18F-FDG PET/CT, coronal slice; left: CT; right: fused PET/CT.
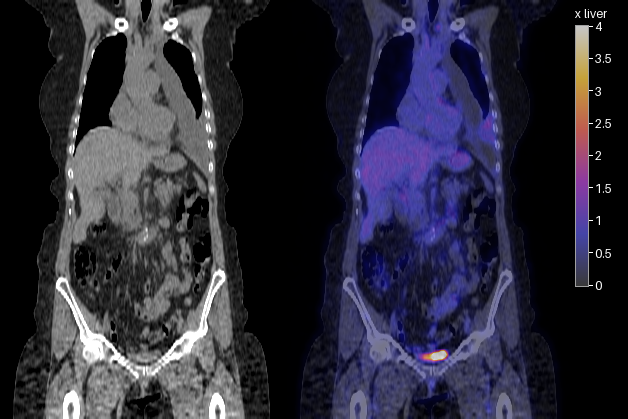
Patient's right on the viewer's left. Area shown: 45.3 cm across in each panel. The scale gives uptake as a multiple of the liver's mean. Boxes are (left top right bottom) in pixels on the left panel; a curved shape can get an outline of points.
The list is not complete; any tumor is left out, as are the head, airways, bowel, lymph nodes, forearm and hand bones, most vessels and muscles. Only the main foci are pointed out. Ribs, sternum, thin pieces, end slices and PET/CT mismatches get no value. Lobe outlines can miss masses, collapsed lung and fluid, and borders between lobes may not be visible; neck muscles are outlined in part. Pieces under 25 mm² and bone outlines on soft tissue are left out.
The plane lies in the middle of the trunk.
Urinary bladder (128 350 161 362): peak above 4 times the liver's mean, the top of the scale. The liver is at (72 125 167 243), here 1.0 times the whole liver's mean. The right lower lobe is at outline 86,125 94,125 94,127 88,127 85,133 81,134 81,137 76,143 76,134 78,133 78,128 85,128 and (98 119 110 124). Right middle lobe (79 84 117 127): mean uptake 0.2 times the liver's. Left upper lobe, (163 41 201 118), mean uptake 0.3 times the liver's. Right upper lobe, (86 34 126 87), mean uptake 0.2 times the liver's. The pancreas is at (120 191 137 230) and (155 178 182 205), mean uptake 0.7 times the liver's. Spleen at (193 172 205 193). Stomach, (153 153 185 171), mean uptake 1.0 times the liver's. Left thyroid lobe: (150 6 158 18). Right thyroid lobe: (135 6 141 18). Myocardium at outline 153,103 161,103 162,106 167,106 168,109 171,109 173,113 174,124 166,140 151,140 150,137 145,137 145,134 141,133 138,116 141,116 143,124 151,134 165,134 169,127 170,116 163,112 162,108 156,108. Right atrium, (108 88 135 130), mean uptake 0.7 times the liver's. Left ventricle, (140 103 169 133), mean uptake 0.8 times the liver's. Right ventricle at (128 116 139 133). Aorta (125 50 152 105) and (142 225 147 237): mean uptake 0.8 times the liver's. Left external iliac artery: (179 319 183 324). Right external iliac artery at (104 313 107 321). Left external iliac or femoral vein: (177 322 182 334). Right external iliac vein at (103 322 109 334). The portal and splenic vein is at (119 191 128 196) and (107 178 115 183) and (154 181 158 187). Pulmonary artery, (144 72 159 93), mean uptake 0.8 times the liver's. Left gluteus medius (216 285 229 334): mean uptake 0.3 times the liver's. The right gluteus medius is at (52 294 65 346), mean uptake 0.3 times the liver's. Left gluteus minimus (209 297 221 340): mean uptake 0.3 times the liver's. The right gluteus minimus is at (63 300 74 340), mean uptake 0.3 times the liver's. Left iliopsoas, outline 208,285 210,287 207,299 198,324 194,330 185,330 184,322 187,316 193,312 197,303 200,302 and (200 347 214 371), mean uptake 0.3 times the liver's. Right iliopsoas, outline 75,297 85,306 89,313 96,316 98,321 101,322 101,334 93,334 93,331 90,330 78,309 and (75 363 86 380), mean uptake 0.3 times the liver's. Left hip bone outline 218,269 223,272 224,280 213,294 210,309 206,316 207,330 205,334 197,334 192,341 191,349 188,352 184,352 183,355 179,355 178,359 170,359 155,374 146,374 147,366 153,366 157,360 162,360 173,344 186,334 186,331 198,330 205,303 208,299 212,278 214,272 217,272: mean uptake 0.4 times the liver's. Right hip bone, outline 58,278 66,278 71,296 91,334 102,335 104,340 112,344 114,349 123,356 124,360 128,360 133,366 141,366 144,369 144,374 135,377 128,368 121,365 116,359 113,359 112,362 107,362 106,359 99,359 99,353 95,347 88,346 87,343 83,343 80,340 80,328 71,306 64,294 57,290 56,281, mean uptake 0.4 times the liver's. Left clavicle: (165 19 177 30). Right clavicle at (115 19 127 30). The left femur is at (209 394 224 418), mean uptake 0.2 times the liver's. Right femur (63 391 79 418) and (83 344 98 362): mean uptake 0.3 times the liver's. Right ribs: (107 31 115 37) and (91 50 93 55) and (84 78 85 83) and (79 97 82 105) and (75 116 78 124) and (72 128 76 137) and (69 144 74 152) and (68 169 72 177) and (68 191 71 199). The left ribs are at (173 34 182 43) and (192 53 194 62) and (198 75 200 83) and (202 94 205 99) and (205 109 209 118) and (206 125 210 133) and (208 141 212 149) and (209 163 212 171).